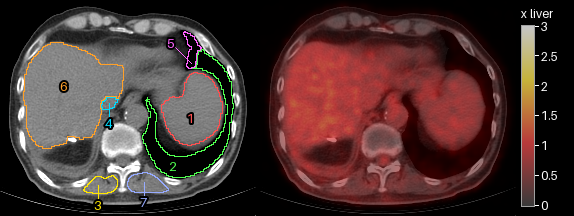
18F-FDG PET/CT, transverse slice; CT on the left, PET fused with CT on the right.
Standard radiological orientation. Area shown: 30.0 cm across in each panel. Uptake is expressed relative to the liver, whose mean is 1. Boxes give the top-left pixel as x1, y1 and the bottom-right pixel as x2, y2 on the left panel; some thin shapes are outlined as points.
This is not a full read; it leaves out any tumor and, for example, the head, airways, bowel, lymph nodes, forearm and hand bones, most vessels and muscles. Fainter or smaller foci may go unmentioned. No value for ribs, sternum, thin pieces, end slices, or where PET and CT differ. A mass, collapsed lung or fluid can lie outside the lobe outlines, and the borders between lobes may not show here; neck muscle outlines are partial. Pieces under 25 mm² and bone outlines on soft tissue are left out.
Lower chest and upper abdomen.
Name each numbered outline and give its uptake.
1: spleen, mean uptake 0.8 times the liver's
2: left lower lobe, mean uptake 0.3 times the liver's
3: right deep back muscles, mean uptake 0.5 times the liver's
4: inferior vena cava
5: left upper lobe
6: liver, mean uptake on this slice 1.0 times the whole liver's mean
7: left deep back muscles, mean uptake 0.5 times the liver's
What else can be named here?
Stomach: x1=160 y1=73 x2=177 y2=102
Myocardium: x1=157 y1=51 x2=170 y2=62
Right ventricle: x1=114 y1=46 x2=154 y2=65
Aorta: x1=124 y1=104 x2=147 y2=127; mean uptake 0.8 times the liver's
Vertebra: x1=102 y1=142 x2=141 y2=157 and outline 130,165 138,167 138,170 129,172 125,176 123,183 124,190 120,191 121,177 117,172 109,172 108,167 117,166 124,168
Right ribs: x1=26 y1=44 x2=37 y2=58 and x1=17 y1=78 x2=22 y2=92 and x1=18 y1=107 x2=23 y2=120 and x1=20 y1=132 x2=24 y2=150 and x1=37 y1=171 x2=58 y2=188 and x1=73 y1=179 x2=86 y2=186
Left ribs: x1=203 y1=39 x2=214 y2=55 and x1=227 y1=66 x2=234 y2=80 and x1=233 y1=94 x2=238 y2=106 and x1=231 y1=121 x2=235 y2=137 and x1=207 y1=159 x2=222 y2=175 and x1=164 y1=178 x2=180 y2=184